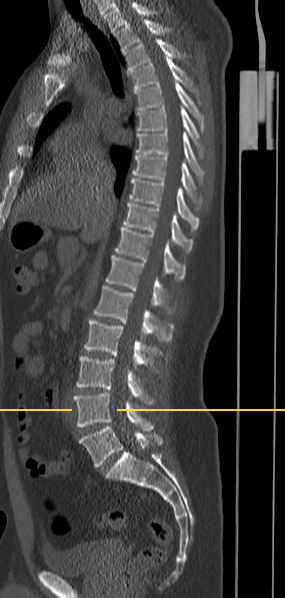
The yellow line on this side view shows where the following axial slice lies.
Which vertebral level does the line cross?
The line crosses the L4 vertebral body.
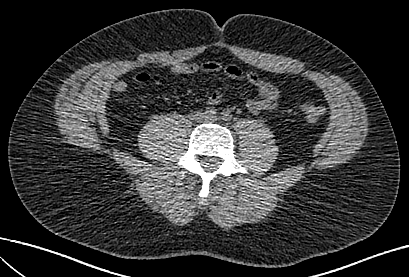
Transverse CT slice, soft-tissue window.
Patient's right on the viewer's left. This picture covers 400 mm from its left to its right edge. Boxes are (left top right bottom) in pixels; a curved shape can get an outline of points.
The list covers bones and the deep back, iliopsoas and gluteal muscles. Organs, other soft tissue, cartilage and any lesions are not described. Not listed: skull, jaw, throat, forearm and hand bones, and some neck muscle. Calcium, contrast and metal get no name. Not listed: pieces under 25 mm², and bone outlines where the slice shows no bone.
The L4 vertebra is at (178 124 246 195). Left deep back muscles: (212 178 275 226). Right deep back muscles: (139 170 198 221). Left psoas: (235 119 274 170). Right psoas: (139 114 189 158).